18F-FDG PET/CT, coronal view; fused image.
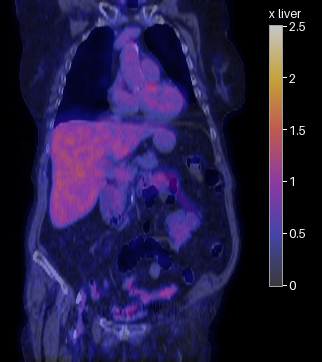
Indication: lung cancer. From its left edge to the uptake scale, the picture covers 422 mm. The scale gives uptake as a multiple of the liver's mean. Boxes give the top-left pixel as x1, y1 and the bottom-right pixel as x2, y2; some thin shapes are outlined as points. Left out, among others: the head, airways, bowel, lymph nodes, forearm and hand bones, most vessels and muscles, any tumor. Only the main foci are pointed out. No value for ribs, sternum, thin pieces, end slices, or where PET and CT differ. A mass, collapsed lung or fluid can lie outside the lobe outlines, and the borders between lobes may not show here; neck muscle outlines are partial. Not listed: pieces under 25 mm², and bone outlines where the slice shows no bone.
The plane lies in the middle of the trunk.
[{"structure": "liver", "location": "x1=50 y1=122 x2=161 y2=227", "uptake": "mean uptake on this slice 1.0 times the whole liver's mean"}, {"structure": "right lower lobe", "location": "x1=55 y1=106 x2=98 y2=124", "uptake": "mean uptake 0.4 times the liver's"}, {"structure": "right middle lobe", "location": "x1=59 y1=69 x2=109 y2=111", "uptake": "mean uptake 0.2 times the liver's"}, {"structure": "left upper lobe", "location": "x1=145 y1=25 x2=193 y2=99", "uptake": "mean uptake 0.2 times the liver's"}, {"structure": "right upper lobe", "location": "x1=72 y1=28 x2=112 y2=71", "uptake": "mean uptake 0.2 times the liver's"}, {"structure": "pancreas", "location": "x1=127 y1=153 x2=158 y2=171 and x1=116 y1=178 x2=128 y2=205", "uptake": "mean uptake 0.6 times the liver's"}, {"structure": "stomach", "location": "x1=153 y1=128 x2=175 y2=152", "uptake": "mean uptake 0.6 times the liver's"}, {"structure": "myocardium", "location": "outline 156,81 161,81 162,84 172,84 183,97 183,108 175,121 148,121 147,118 143,118 138,108 137,97 142,97 145,100 148,111 152,112 153,115 158,115 159,119 168,119 169,115 173,115 177,111 179,103 172,89 166,89 163,86 162,89 156,89 155,93 148,93 148,84 155,84", "uptake": "mean uptake 0.7 times the liver's"}, {"structure": "right atrium", "location": "x1=106 y1=78 x2=134 y2=118", "uptake": "mean uptake 0.6 times the liver's"}, {"structure": "left ventricle", "location": "x1=138 y1=87 x2=178 y2=118", "uptake": "mean uptake 0.8 times the liver's"}, {"structure": "right ventricle", "location": "x1=135 y1=97 x2=137 y2=111"}, {"structure": "aorta", "location": "x1=120 y1=44 x2=144 y2=89", "uptake": "mean uptake 0.8 times the liver's"}, {"structure": "right external iliac or femoral artery", "location": "x1=76 y1=290 x2=82 y2=302"}, {"structure": "right external iliac or femoral vein", "location": "x1=78 y1=293 x2=85 y2=330"}, {"structure": "inferior vena cava", "location": "x1=110 y1=112 x2=120 y2=124"}, {"structure": "portal and splenic vein", "location": "x1=102 y1=159 x2=137 y2=180", "uptake": "mean uptake 0.7 times the liver's"}, {"structure": "main pulmonary artery", "location": "x1=141 y1=59 x2=158 y2=83", "uptake": "mean uptake 0.7 times the liver's"}, {"structure": "right gluteus minimus", "location": "x1=37 y1=265 x2=46 y2=286"}, {"structure": "right iliopsoas", "location": "x1=59 y1=281 x2=74 y2=320"}, {"structure": "left pubic bone", "location": "x1=124 y1=325 x2=145 y2=336"}, {"structure": "right ilium", "location": "outline 36,250 44,256 55,271 55,274 66,284 66,292 63,292 58,280 50,277 48,271 37,261 34,261 33,256", "uptake": "mean uptake 0.3 times the liver's"}, {"structure": "right pubic bone", "location": "x1=99 y1=318 x2=123 y2=336"}, {"structure": "left clavicle", "location": "x1=143 y1=6 x2=155 y2=21"}, {"structure": "right clavicle", "location": "x1=99 y1=3 x2=117 y2=21", "uptake": "mean uptake 0.3 times the liver's"}, {"structure": "sternum", "location": "x1=136 y1=16 x2=139 y2=18"}, {"structure": "right ribs", "location": "x1=96 y1=19 x2=101 y2=27 and x1=83 y1=34 x2=87 y2=40 and x1=66 y1=62 x2=70 y2=68 and x1=61 y1=75 x2=65 y2=83 and x1=59 y1=87 x2=62 y2=93 and x1=56 y1=100 x2=59 y2=108 and x1=50 y1=119 x2=53 y2=127 and x1=46 y1=144 x2=48 y2=152"}, {"structure": "left ribs", "location": "x1=176 y1=31 x2=178 y2=36 and x1=181 y1=44 x2=186 y2=52 and x1=186 y1=59 x2=191 y2=68 and x1=191 y1=75 x2=196 y2=83 and x1=195 y1=90 x2=199 y2=99 and x1=203 y1=106 x2=208 y2=114 and x1=211 y1=128 x2=215 y2=139"}]